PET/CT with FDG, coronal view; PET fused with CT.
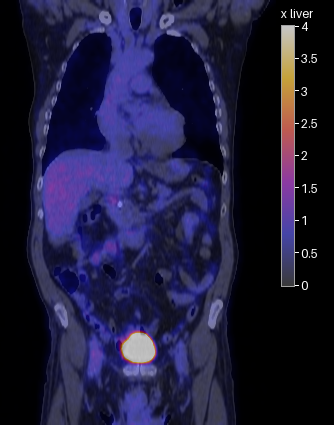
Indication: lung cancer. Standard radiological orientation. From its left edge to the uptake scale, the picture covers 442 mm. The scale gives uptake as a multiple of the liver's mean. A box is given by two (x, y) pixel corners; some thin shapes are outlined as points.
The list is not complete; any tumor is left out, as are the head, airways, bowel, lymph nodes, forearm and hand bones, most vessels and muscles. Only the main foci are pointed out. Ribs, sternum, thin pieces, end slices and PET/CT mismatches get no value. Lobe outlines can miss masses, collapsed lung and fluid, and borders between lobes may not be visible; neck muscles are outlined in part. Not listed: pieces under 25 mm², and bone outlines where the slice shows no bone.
The plane lies in the middle of the trunk.
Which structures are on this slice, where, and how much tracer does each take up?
Outlined structures:
- Bladder: (124, 337)-(155, 361); peak above the display maximum of 4 x liver
- Gallbladder: (79, 194)-(96, 208)
- Liver: (43, 150)-(132, 246); mean uptake on this slice 1.0 times the whole liver's mean
- Lower lobe of the left lung: (173, 144)-(222, 171); about 0.1 x liver
- Lower lobe of the right lung: outline (72, 137) (90, 137) (91, 141) (102, 141) (101, 149) (87, 149) (86, 146) (76, 146) (75, 149) (62, 149) (61, 152) (56, 153) (54, 158) (49, 159) (47, 165) (43, 169) (43, 174) (43, 159) (45, 150) (52, 150) (53, 147) (57, 147) (58, 144) (61, 144) (62, 141) (71, 141)
- Middle lobe of the right lung: (46, 94)-(103, 149); about 0.3 x liver
- Upper lobe of the left lung: (153, 34)-(219, 149); about 0.2 x liver
- Upper lobe of the right lung: (59, 34)-(111, 96); about 0.3 x liver
- Pancreas: (107, 200)-(134, 230) and (156, 184)-(171, 199); about 0.7 x liver
- Stomach with its contents: (146, 159)-(189, 183); about 0.5 x liver
- Left lobe of the thyroid: (141, 0)-(150, 27); about 0.6 x liver
- Right lobe of the thyroid: (119, 6)-(130, 27); about 0.7 x liver
- Heart muscle: outline (159, 106) (171, 106) (172, 109) (180, 112) (184, 119) (184, 143) (179, 149) (169, 152) (168, 155) (153, 155) (143, 146) (144, 141) (150, 147) (169, 147) (176, 140) (176, 122) (171, 115) (167, 115) (166, 111) (159, 111); about 0.4 x liver
- Left atrium: (133, 106)-(155, 140); about 0.7 x liver
- Right atrium: (97, 100)-(130, 146); about 0.8 x liver
- Left ventricle: (145, 109)-(176, 146); about 0.7 x liver
- Aorta: (111, 50)-(153, 102); about 0.8 x liver
- Left external iliac or femoral artery: (179, 344)-(188, 374)
- Right external iliac or femoral artery: (88, 337)-(96, 374)
- Left femoral vein: (175, 356)-(180, 371)
- Right external iliac or femoral vein: (96, 353)-(102, 371)
- IVC: (108, 141)-(132, 165); about 0.7 x liver
- Portal or splenic vein: (94, 184)-(123, 193) and (152, 191)-(156, 193)
- Pulmonary artery: (130, 75)-(150, 93); about 0.8 x liver
- Left iliopsoas muscle: (191, 312)-(211, 368); about 0.3 x liver
- Right iliopsoas muscle: (65, 322)-(86, 365); about 0.3 x liver
- Left iliac bone: (208, 300)-(222, 327); about 0.4 x liver
- Left pubic bone near the pubic tubercle: (140, 366)-(155, 374)
- Right iliac bone: (55, 303)-(67, 327); about 0.5 x liver
- Right pubic bone near the pubic tubercle: (123, 366)-(138, 374)
- Left clavicle: (160, 16)-(172, 27)
- Right clavicle: (100, 12)-(110, 24)
- Right ribs: (92, 28)-(103, 33) and (73, 44)-(77, 49) and (62, 62)-(66, 71) and (56, 81)-(61, 90) and (52, 97)-(55, 105) and (45, 112)-(50, 118) and (44, 125)-(48, 133) and (39, 147)-(44, 158) and (38, 178)-(41, 190) and (38, 209)-(42, 215)
- Left ribs: (167, 31)-(179, 36) and (191, 44)-(197, 52) and (204, 62)-(208, 71) and (209, 81)-(213, 90) and (214, 97)-(219, 102) and (215, 109)-(220, 118) and (216, 122)-(220, 133) and (220, 147)-(225, 155) and (222, 172)-(226, 183) and (220, 206)-(225, 215)